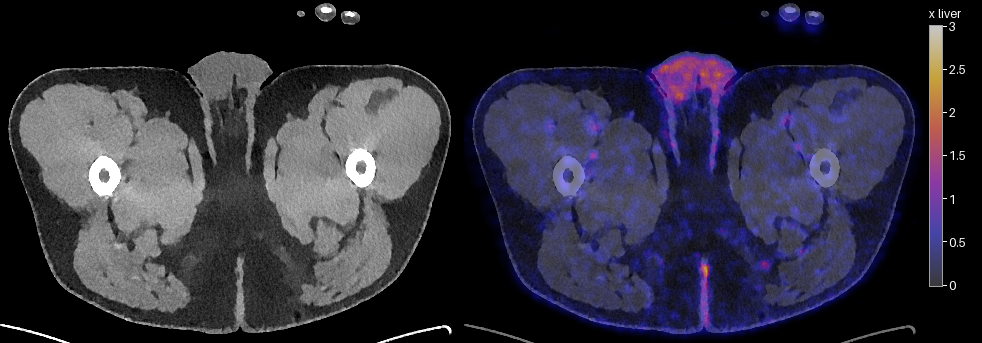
FDG PET/CT, axial slice; left: CT; right: fused PET/CT.
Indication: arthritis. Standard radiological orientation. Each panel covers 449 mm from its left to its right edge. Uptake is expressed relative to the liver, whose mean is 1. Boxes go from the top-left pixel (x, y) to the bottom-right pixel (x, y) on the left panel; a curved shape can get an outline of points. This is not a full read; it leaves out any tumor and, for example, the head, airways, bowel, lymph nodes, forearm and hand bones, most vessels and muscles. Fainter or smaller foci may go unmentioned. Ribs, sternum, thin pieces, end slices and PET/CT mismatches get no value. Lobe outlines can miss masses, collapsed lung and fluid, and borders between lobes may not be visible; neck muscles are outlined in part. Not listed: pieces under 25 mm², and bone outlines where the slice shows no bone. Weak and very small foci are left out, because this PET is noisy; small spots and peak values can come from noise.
Level of the upper thighs, below the pelvic bones.
Left gluteus maximus: (308, 212) to (387, 299). Right gluteus maximus: (80, 221) to (185, 306). The left femur is at (346, 146) to (375, 187). Right femur: (88, 154) to (120, 196).